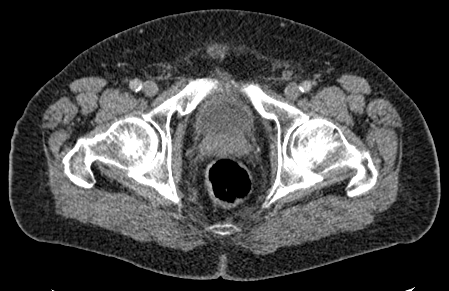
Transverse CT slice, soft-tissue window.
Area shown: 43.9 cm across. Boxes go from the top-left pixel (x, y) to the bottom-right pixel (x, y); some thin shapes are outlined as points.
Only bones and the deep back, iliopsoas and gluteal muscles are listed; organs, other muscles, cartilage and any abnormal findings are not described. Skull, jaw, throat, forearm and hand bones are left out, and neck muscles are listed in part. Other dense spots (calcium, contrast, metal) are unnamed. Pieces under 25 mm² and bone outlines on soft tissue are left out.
The slice passes through the pelvis.
[{"structure": "left hip bone around the acetabulum", "location": "outline (245, 84) (256, 85) (274, 101) (306, 114) (306, 123) (290, 131) (286, 149) (290, 154) (292, 151) (300, 164) (318, 174) (320, 181) (291, 190) (272, 203) (265, 203) (276, 181) (277, 130) (276, 125) (240, 92) (240, 87)"}, {"structure": "right hip bone", "location": "outline (196, 79) (213, 79) (216, 87) (190, 112) (177, 115) (169, 124) (170, 170) (178, 201) (168, 200) (137, 183) (128, 173) (130, 168) (149, 161) (162, 147) (159, 130) (143, 116)"}, {"structure": "coccyx or lowest sacrum", "location": "(211, 224) to (235, 233)"}, {"structure": "left femur", "location": "(291, 118) to (377, 196)"}, {"structure": "right femur", "location": "(63, 117) to (157, 187)"}, {"structure": "left gluteus maximus", "location": "(247, 190) to (392, 250)"}, {"structure": "right gluteus maximus", "location": "(57, 185) to (196, 249)"}, {"structure": "left iliopsoas", "location": "(310, 87) to (353, 130)"}, {"structure": "right iliopsoas", "location": "(100, 90) to (135, 116)"}]